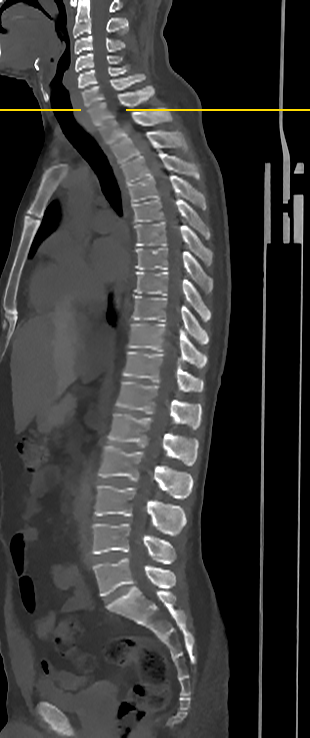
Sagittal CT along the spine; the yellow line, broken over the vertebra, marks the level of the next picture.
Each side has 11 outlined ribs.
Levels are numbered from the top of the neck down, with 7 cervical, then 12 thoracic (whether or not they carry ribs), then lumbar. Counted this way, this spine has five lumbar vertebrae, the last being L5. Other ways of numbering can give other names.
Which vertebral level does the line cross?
The line crosses the C7 vertebral body.
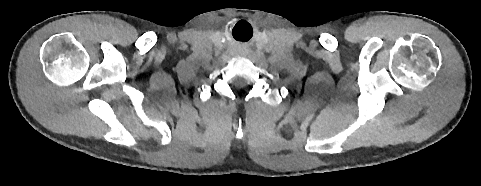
CT, axial slice, soft-tissue window.
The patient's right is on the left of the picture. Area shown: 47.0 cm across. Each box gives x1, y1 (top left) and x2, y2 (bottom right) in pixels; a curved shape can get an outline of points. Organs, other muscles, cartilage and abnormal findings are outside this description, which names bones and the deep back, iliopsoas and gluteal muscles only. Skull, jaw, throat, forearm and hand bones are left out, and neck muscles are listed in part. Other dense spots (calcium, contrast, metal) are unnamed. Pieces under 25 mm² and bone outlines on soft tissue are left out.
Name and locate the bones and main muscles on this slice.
| Structure | Location |
|---|---|
| C7 vertebra | x1=211 y1=59 x2=276 y2=79 and x1=214 y1=82 x2=232 y2=96 |
| part of T1 | x1=253 y1=82 x2=281 y2=105 and x1=200 y1=85 x2=212 y2=101 and x1=236 y1=117 x2=242 y2=138 and x1=220 y1=82 x2=229 y2=89 |
| left 1st rib | x1=279 y1=87 x2=290 y2=96 |
| left clavicle | x1=319 y1=31 x2=338 y2=50 |
| right clavicle | x1=136 y1=30 x2=156 y2=53 |
| left humerus | x1=389 y1=33 x2=441 y2=89 |
| right humerus | x1=39 y1=31 x2=89 y2=86 |
| left scapula | outline 372,37 379,37 382,44 374,51 368,67 372,71 388,70 404,93 388,93 384,109 352,133 336,152 311,152 306,147 309,140 333,137 359,116 360,56 |
| right scapula | x1=79 y1=40 x2=126 y2=90 and x1=88 y1=96 x2=138 y2=145 and outline 124,87 138,91 138,110 148,122 166,125 170,136 166,144 159,144 153,133 140,129 124,97 119,95 |
| left deep back muscles | x1=245 y1=103 x2=275 y2=141 |
| right deep back muscles | x1=202 y1=98 x2=234 y2=139 |